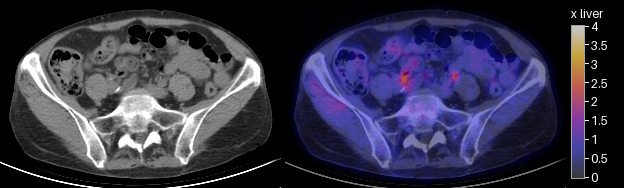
18F-FDG PET/CT, axial view; left: CT; right: fused PET/CT.
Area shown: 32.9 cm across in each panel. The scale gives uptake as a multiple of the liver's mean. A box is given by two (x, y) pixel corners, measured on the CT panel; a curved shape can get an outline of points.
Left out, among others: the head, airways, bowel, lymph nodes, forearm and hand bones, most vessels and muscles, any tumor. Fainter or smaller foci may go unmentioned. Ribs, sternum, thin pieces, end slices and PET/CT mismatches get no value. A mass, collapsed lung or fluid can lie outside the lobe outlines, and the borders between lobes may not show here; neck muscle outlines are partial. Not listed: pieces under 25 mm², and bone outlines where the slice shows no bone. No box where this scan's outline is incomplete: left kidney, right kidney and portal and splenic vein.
The slice passes through the pelvis.
[{"structure": "left iliac artery", "location": "(157, 78)-(166, 85)"}, {"structure": "right iliac artery", "location": "(108, 75)-(115, 81)"}, {"structure": "left iliac vein", "location": "(146, 84)-(166, 97)"}, {"structure": "right iliac vein", "location": "(108, 82)-(116, 93)"}, {"structure": "left deep back muscles", "location": "(146, 147)-(174, 167)", "uptake": "mean uptake 0.4 times the liver's"}, {"structure": "right deep back muscles", "location": "(108, 149)-(137, 168)", "uptake": "mean uptake 0.5 times the liver's"}, {"structure": "right gluteus maximus", "location": "(65, 146)-(85, 160)"}, {"structure": "left gluteus medius", "location": "outline (248, 85) (253, 86) (248, 101) (209, 140) (198, 145) (197, 136) (209, 114)", "uptake": "mean uptake 0.6 times the liver's"}, {"structure": "right gluteus medius", "location": "outline (25, 83) (34, 87) (68, 117) (83, 139) (83, 148) (73, 145) (42, 123) (27, 102) (22, 89)", "uptake": "mean uptake 0.9 times the liver's"}, {"structure": "left psoas", "location": "(168, 75)-(193, 99)", "uptake": "mean uptake 0.5 times the liver's"}, {"structure": "left iliacus", "location": "outline (225, 88) (225, 91) (208, 105) (195, 110) (190, 109) (192, 105) (214, 96)"}, {"structure": "right psoas", "location": "(86, 75)-(108, 101)", "uptake": "mean uptake 0.8 times the liver's"}, {"structure": "right iliacus", "location": "outline (58, 92) (76, 101) (88, 110) (89, 113) (83, 114) (72, 107) (61, 98)"}, {"structure": "left ilium", "location": "outline (248, 59) (253, 60) (258, 67) (259, 82) (250, 83) (229, 95) (205, 115) (193, 138) (192, 153) (186, 163) (181, 163) (175, 156) (175, 150) (186, 120) (191, 114) (217, 101) (235, 82)", "uptake": "mean uptake 0.6 times the liver's"}, {"structure": "right ilium", "location": "outline (33, 52) (38, 55) (40, 68) (51, 89) (85, 118) (99, 139) (105, 153) (101, 167) (96, 166) (88, 156) (87, 145) (71, 114) (49, 97) (27, 71) (21, 69) (24, 58)", "uptake": "mean uptake 0.7 times the liver's"}, {"structure": "sacrum", "location": "(90, 95)-(186, 135) and outline (152, 132) (156, 132) (160, 139) (159, 142) (151, 142) (141, 151) (128, 144) (119, 146) (120, 139) (125, 135) (128, 135) (133, 142) (142, 145)", "uptake": "mean uptake 0.8 times the liver's"}]
There is increased uptake at (116, 74)-(122, 82) (peak uptake 2.5 times the liver's mean).